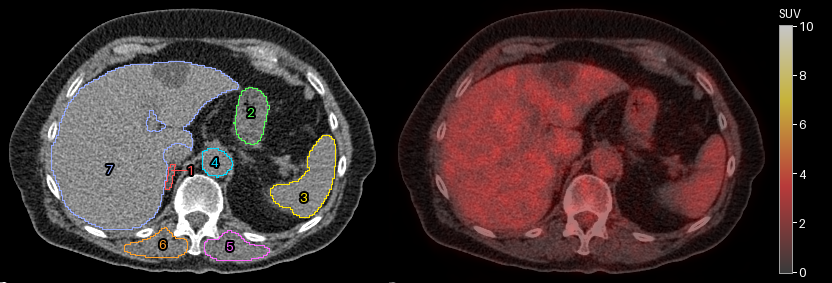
PET/CT with FDG, axial slice; left: CT; right: fused PET/CT.
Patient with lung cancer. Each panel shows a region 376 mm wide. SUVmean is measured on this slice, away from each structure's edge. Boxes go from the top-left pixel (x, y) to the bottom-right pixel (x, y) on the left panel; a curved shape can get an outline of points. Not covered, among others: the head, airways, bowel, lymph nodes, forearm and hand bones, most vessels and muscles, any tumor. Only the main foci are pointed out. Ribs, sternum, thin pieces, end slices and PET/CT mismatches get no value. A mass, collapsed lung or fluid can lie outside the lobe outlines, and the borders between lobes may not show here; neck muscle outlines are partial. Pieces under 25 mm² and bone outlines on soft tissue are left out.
Abdomen.
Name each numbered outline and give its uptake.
1: right adrenal gland
2: stomach, SUVmean 1.9
3: spleen, SUVmean 2.1
4: aorta, SUVmean 2.3
5: left deep back muscles, SUVmean 1.0
6: right deep back muscles, SUVmean 0.8
7: liver, SUVmean 2.5
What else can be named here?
Left adrenal gland: (239, 150) to (252, 163)
Inferior vena cava: (164, 144) to (191, 161); SUVmean 2.7
Portal and splenic vein: (148, 111) to (157, 130) and (275, 158) to (292, 169)
Vertebrae (parts of two levels): (175, 175) to (221, 238) and (181, 227) to (209, 254); SUVmean 2.4
Right ribs: (67, 75) to (81, 95) and (48, 121) to (55, 138) and (47, 175) to (58, 197) and (85, 225) to (105, 237) and (136, 228) to (153, 237)
Left ribs: (307, 73) to (323, 92) and (330, 113) to (337, 127) and (339, 156) to (344, 174) and (299, 216) to (320, 231) and (244, 233) to (264, 240)